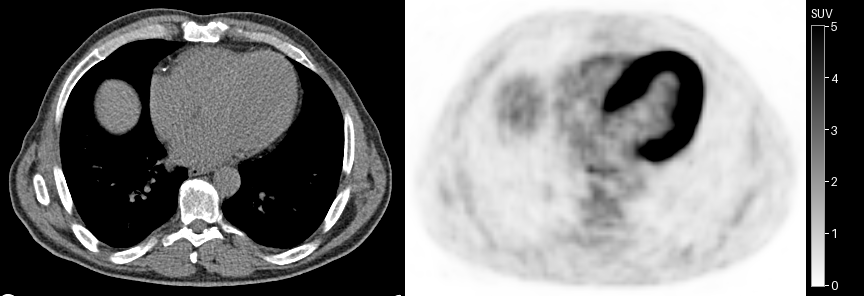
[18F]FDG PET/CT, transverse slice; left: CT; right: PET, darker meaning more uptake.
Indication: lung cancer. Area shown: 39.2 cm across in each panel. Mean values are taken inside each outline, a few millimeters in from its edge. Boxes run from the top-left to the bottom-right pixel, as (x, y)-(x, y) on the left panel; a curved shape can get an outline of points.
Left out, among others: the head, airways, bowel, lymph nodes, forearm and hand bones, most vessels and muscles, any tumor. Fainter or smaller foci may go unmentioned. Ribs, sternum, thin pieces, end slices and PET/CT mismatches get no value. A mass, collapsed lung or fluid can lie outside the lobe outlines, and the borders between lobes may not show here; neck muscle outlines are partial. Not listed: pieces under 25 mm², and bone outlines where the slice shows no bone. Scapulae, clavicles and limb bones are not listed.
Lower chest and upper abdomen.
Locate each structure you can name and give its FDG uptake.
On this slice:
Liver: (98, 82)-(136, 130)
Left lower lobe: (223, 103)-(344, 247); SUVmean 0.5
Right lower lobe: (60, 83)-(178, 247); SUVmean 0.6
Right middle lobe: (78, 40)-(179, 85) and (143, 92)-(147, 101); SUVmean 0.5
Left upper lobe: (296, 63)-(335, 111)
Myocardium: outline (259, 52) (274, 52) (290, 63) (296, 74) (298, 93) (290, 122) (278, 138) (261, 150) (242, 153) (237, 148) (261, 139) (279, 122) (288, 94) (285, 71) (268, 59) (257, 62) (242, 75) (227, 98) (208, 105) (202, 113) (200, 105) (235, 68); above SUV 5, the top of the scale
Left atrium: (172, 120)-(236, 165); SUVmean 2.0
Right atrium: (148, 74)-(196, 139); SUVmean 1.9
Left ventricle: (203, 60)-(287, 147); SUVmean 3.5
Right ventricle: (172, 48)-(258, 105); SUVmean 3.3
Aorta: (214, 166)-(241, 196); SUVmean 1.8
Left deep back muscles: (202, 242)-(251, 270); SUVmean 0.9
Right deep back muscles: (146, 240)-(190, 270); SUVmean 0.9
Sternum: (183, 22)-(218, 41)
Vertebrae (parts of two levels): (180, 180)-(218, 224) and (163, 228)-(222, 245) and (191, 252)-(196, 262); SUVmean 2.3
Right ribs: outline (95, 49) (101, 61) (95, 62) (77, 79) (57, 118) (58, 100) (66, 82) (74, 69) and (55, 169)-(71, 213) and (74, 226)-(97, 251) and outline (153, 238) (155, 238) (155, 242) (142, 255) (130, 261) (114, 261) (115, 254) (118, 252) (128, 251) (137, 246) (144, 248) (148, 243) (152, 244) (151, 239)
Left ribs: (298, 56)-(316, 71) and (342, 117)-(353, 173) and (325, 191)-(348, 231) and (218, 215)-(241, 234) and (264, 246)-(313, 264)